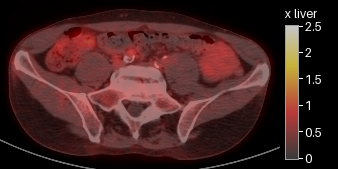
PET/CT with FDG, axial slice; fused image.
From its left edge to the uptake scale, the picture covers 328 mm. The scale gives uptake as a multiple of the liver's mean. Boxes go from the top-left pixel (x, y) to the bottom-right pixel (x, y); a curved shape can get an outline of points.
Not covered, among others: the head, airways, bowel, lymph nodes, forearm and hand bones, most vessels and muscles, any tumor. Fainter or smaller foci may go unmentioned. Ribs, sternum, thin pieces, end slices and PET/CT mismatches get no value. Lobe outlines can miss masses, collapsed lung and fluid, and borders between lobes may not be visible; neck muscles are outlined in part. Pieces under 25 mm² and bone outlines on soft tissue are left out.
Pelvis.
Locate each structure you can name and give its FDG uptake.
Left iliac artery: (154, 56) to (167, 66). Right iliac artery at (124, 51) to (134, 61). Left iliac vein at (143, 63) to (157, 70). The right iliac vein is at (112, 61) to (123, 68). Left deep back muscles, (141, 125) to (175, 147), mean uptake 0.3 times the liver's. Right deep back muscles (102, 122) to (130, 147): mean uptake 0.3 times the liver's. The right gluteus maximus is at (70, 128) to (82, 135). The left gluteus medius is at outline (253, 86) (259, 88) (257, 95) (241, 107) (208, 123) (197, 123) (200, 115) (220, 98), mean uptake 0.3 times the liver's. Right gluteus medius, outline (21, 74) (58, 94) (72, 106) (79, 122) (73, 123) (52, 113) (30, 92) (21, 80), mean uptake 0.4 times the liver's. Left iliopsoas, outline (176, 54) (187, 56) (193, 61) (197, 90) (241, 79) (213, 94) (193, 98) (191, 92) (175, 89) (166, 77) (165, 64), mean uptake 0.3 times the liver's. Right iliopsoas (37, 53) to (109, 91): mean uptake 0.4 times the liver's. Left ilium outline (263, 63) (267, 66) (267, 78) (262, 85) (219, 95) (199, 112) (185, 141) (181, 141) (177, 127) (184, 108) (190, 102) (210, 98) (241, 84): mean uptake 0.4 times the liver's. Right ilium, outline (21, 50) (27, 53) (33, 68) (44, 79) (63, 90) (85, 95) (101, 124) (98, 142) (89, 138) (78, 111) (63, 93) (16, 68) (15, 57), mean uptake 0.4 times the liver's. Sacrum (88, 79) to (181, 131): mean uptake 0.5 times the liver's. The vertebra is at (122, 66) to (158, 78).